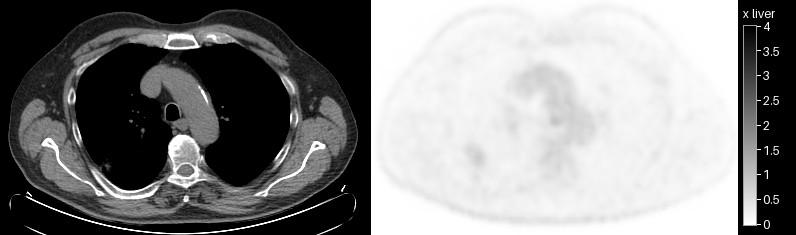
18F-FDG PET/CT, axial slice; CT on the left, PET in inverted gray scale on the right.
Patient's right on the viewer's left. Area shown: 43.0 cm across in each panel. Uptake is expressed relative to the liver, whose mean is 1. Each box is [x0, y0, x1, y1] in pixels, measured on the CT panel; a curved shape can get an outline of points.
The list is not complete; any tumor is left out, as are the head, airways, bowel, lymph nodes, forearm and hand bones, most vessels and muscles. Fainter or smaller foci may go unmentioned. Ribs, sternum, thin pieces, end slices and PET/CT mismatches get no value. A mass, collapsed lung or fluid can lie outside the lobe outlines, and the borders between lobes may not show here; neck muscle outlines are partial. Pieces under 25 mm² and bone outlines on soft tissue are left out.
Chest.
Structures:
Lower lobe of the left lung: [206, 154, 264, 184]; about 0.2 x liver
Lower lobe of the right lung: [145, 173, 157, 184]
Upper lobe of the left lung: [181, 45, 289, 164]; about 0.2 x liver
Upper lobe of the right lung: [76, 45, 171, 189]; about 0.2 x liver
Aorta: [164, 69, 218, 144]; about 0.7 x liver
Left paraspinal muscles: [190, 184, 217, 202]; about 0.2 x liver
Right paraspinal muscles: [154, 185, 181, 205]; about 0.2 x liver
Left scapula: outline 314,141 324,146 309,154 299,172 276,182 269,188 266,195 259,194 275,181 298,170
Right scapula: outline 47,138 50,138 57,146 60,161 71,172 88,181 102,194 98,195 92,186 72,175 58,162 55,151 51,147 42,144
Sternum: [164, 34, 197, 49]
Vertebrae (parts of two levels): [167, 136, 208, 187] and [184, 196, 188, 201]; about 0.5 x liver
Right ribs: [77, 61, 92, 73] and [68, 90, 74, 104] and [73, 125, 81, 145] and outline 92,171 96,171 123,191 141,190 155,182 159,183 148,196 121,198 104,188
Left ribs: [281, 77, 294, 93] and [290, 111, 297, 126] and [274, 146, 288, 168]